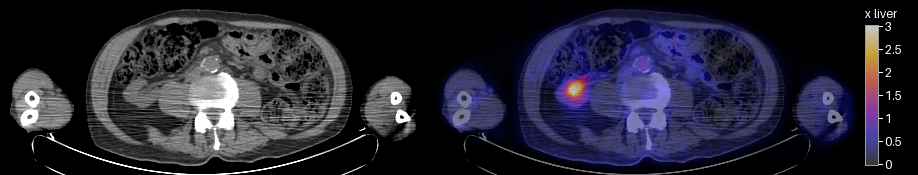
PET/CT with FDG, transverse slice; left: CT; right: fused PET/CT.
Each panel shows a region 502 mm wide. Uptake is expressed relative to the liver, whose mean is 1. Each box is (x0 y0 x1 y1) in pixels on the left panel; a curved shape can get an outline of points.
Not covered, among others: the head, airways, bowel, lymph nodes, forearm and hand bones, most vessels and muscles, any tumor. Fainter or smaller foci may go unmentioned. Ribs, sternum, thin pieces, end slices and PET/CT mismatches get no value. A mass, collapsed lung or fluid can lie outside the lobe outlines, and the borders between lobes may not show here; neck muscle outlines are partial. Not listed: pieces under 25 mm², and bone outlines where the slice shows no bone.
Abdomen.
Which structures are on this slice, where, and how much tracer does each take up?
Outlined structures:
- Right kidney: (125 80 153 106)
- Aorta: (200 56 219 71); mean uptake 0.8 times the liver's
- Inferior vena cava: (190 68 199 76)
- Left deep back muscles: (222 123 263 153); mean uptake 0.3 times the liver's
- Right deep back muscles: (165 128 210 156); mean uptake 0.3 times the liver's
- Left psoas: (238 80 259 116); mean uptake 0.2 times the liver's
- Right psoas: (158 82 188 117); mean uptake 0.3 times the liver's
- Vertebrae (parts of two levels): outline 222,73 234,81 237,89 237,97 231,107 231,128 228,120 222,116 225,111 223,107 200,106 205,101 220,100 225,96 225,84 228,81 and (195 113 205 131) and (201 118 210 131) and (219 118 228 127) and (214 137 218 149)
Increased uptake in or close to the right kidney lies at (136 82 150 96); peak above 3 times the liver's mean, the top of the scale.